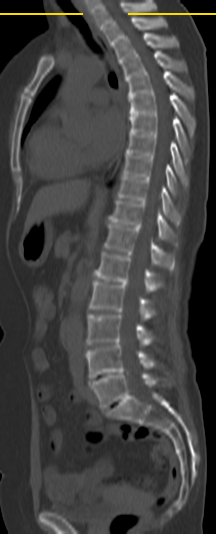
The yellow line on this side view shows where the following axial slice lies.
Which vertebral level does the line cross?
The line crosses the T1 vertebral body.
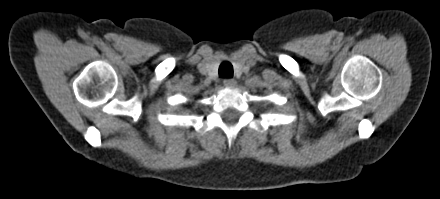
CT, axial slice, soft-tissue window.
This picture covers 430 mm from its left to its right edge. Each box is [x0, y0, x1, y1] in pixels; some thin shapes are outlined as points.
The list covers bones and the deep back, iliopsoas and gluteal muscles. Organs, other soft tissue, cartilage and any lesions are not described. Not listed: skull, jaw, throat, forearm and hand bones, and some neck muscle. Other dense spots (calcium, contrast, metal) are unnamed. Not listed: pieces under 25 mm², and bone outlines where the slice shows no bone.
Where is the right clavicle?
At [156, 57, 176, 79].
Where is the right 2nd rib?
At [160, 115, 203, 126].
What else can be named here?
Left 2nd rib: [260, 114, 294, 125]
Left deep back muscles: [237, 128, 265, 154]
Left scapula: [319, 91, 363, 114] and [358, 120, 372, 138]
Right 1st rib: [169, 96, 186, 104] and [205, 97, 212, 103]
Part of T2: [195, 115, 220, 134] and [251, 119, 266, 131] and [241, 113, 250, 117]
Left 1st rib: [267, 95, 285, 103]
Right scapula: [99, 97, 140, 119] and [86, 127, 100, 146]
Right humerus: [73, 61, 117, 107]
Right deep back muscles: [197, 130, 223, 154]
Left humerus: [341, 56, 381, 100]
T1 vertebra: [214, 93, 248, 111] and outline 249,113 253,117 239,128 233,143 229,146 229,139 223,128 212,121 220,119 226,125 234,125 240,118 250,116
Left clavicle: [278, 54, 298, 75]